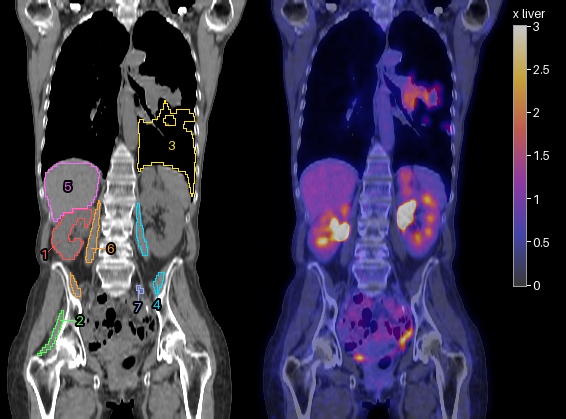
18F-FDG PET/CT, coronal view; CT on the left, PET fused with CT on the right.
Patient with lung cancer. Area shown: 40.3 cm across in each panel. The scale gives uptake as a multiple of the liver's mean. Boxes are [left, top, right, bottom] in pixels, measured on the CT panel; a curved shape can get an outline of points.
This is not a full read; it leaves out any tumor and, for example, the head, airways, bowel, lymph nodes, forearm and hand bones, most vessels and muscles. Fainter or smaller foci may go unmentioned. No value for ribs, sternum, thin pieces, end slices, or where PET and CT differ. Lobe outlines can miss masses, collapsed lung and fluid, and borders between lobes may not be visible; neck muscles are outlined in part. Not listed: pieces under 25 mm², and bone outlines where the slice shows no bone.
The plane lies in the middle of the trunk.
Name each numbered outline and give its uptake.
1: right kidney, mean uptake 1.5 times the liver's
2: right gluteus minimus
3: left lower lobe, mean uptake 0.2 times the liver's
4: left psoas and iliacus, mean uptake 0.3 times the liver's
5: liver, here 1.0 times the whole liver's mean
6: right psoas and iliacus, mean uptake 0.7 times the liver's
7: left iliac vein
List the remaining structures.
Left kidney: [142, 191, 183, 255]; mean uptake 1.4 times the liver's
Right lower lobe: [42, 72, 120, 177]; mean uptake 0.2 times the liver's
Right middle lobe: [48, 103, 64, 112]
Left upper lobe: [133, 13, 195, 112]; mean uptake 0.1 times the liver's
Right upper lobe: [50, 13, 128, 105]; mean uptake 0.2 times the liver's
Spleen: [158, 166, 189, 205] and [144, 172, 153, 190]; mean uptake 0.8 times the liver's
Aorta: [122, 88, 137, 149] and [128, 50, 144, 65]; mean uptake 0.7 times the liver's
Pulmonary artery: [141, 78, 152, 90] and [152, 100, 156, 108]
Left gluteus medius: outline 174,269 184,269 186,272 189,302 193,312 198,316 205,328 209,346 201,346 189,325 180,315 172,293; mean uptake 0.3 times the liver's
Right gluteus medius: [29, 269, 60, 355]; mean uptake 0.4 times the liver's
Left gluteus minimus: outline 171,300 175,303 178,315 181,316 184,324 189,328 190,334 197,344 197,349 188,343 179,322 174,318
Left ilium and acetabulum: [155, 256, 184, 362]; mean uptake 0.4 times the liver's
Left inferior pubic (ischiopubic) ramus: [144, 372, 149, 384]
Right ilium and acetabulum: outline 52,263 61,263 69,281 70,293 80,303 80,318 77,327 85,353 84,365 73,365 77,353 70,349 69,346 62,346 59,349 56,343 67,312 67,297 61,275 54,268 51,268; mean uptake 0.4 times the liver's
Right inferior pubic (ischiopubic) ramus: [94, 375, 99, 390]
Sacrum: [111, 291, 123, 296]
Left clavicle: [179, 6, 185, 15]
Right clavicle: [71, 3, 79, 12]
Left femur: [166, 335, 210, 418]; mean uptake 0.2 times the liver's
Right femur: [26, 341, 75, 418]; mean uptake 0.2 times the liver's
Left humerus: [205, 0, 233, 30]; mean uptake 0.1 times the liver's
Right humerus: [25, 0, 52, 27]; mean uptake 0.1 times the liver's
Right scapula: [39, 22, 52, 33]
Vertebrae (parts of 10 levels): [105, 0, 139, 8] and [117, 6, 135, 21] and [122, 22, 129, 30] and [114, 144, 129, 155] and [108, 159, 135, 177] and [104, 181, 135, 199] and [103, 200, 134, 221] and [102, 222, 132, 243] and [98, 244, 132, 262] and [97, 263, 134, 287]; mean uptake 0.6 times the liver's
Right ribs: [111, 6, 116, 12] and [80, 16, 91, 24] and [56, 50, 60, 58] and [51, 66, 54, 74] and [46, 84, 50, 93] and [44, 100, 48, 108] and [43, 116, 47, 127] and [41, 138, 44, 149] and [38, 163, 40, 171] and [40, 188, 42, 196] and [49, 213, 52, 218]
Left ribs: [167, 19, 176, 27] and [191, 53, 195, 62] and [196, 72, 199, 80] and [196, 91, 200, 99] and [194, 106, 198, 115] and [194, 125, 198, 133] and [195, 144, 198, 155] and [196, 166, 198, 174] and [193, 194, 197, 202] and [186, 216, 189, 221]
Increased uptake in or close to the left kidney lies at [141, 200, 159, 230], [160, 235, 163, 240] and [168, 197, 174, 202]; highest among them: peak above 3 times the liver's mean, the top of the scale. On PET there is increased uptake at [61, 216, 93, 246] and [87, 209, 88, 212], in or next to the right kidney (highest among them: peak above 3 times the liver's mean, the top of the scale).
There is a focus of increased uptake in the chest, left of the midline (peak uptake 2.1 times the liver's mean), at [154, 78, 183, 105]. Focal uptake in the chest, left of the midline, next to the pulmonary artery, at [148, 94, 149, 102]: peak uptake 1.7 times the liver's mean.
There is also increased uptake at [144, 328, 155, 346] and [100, 356, 106, 359] (brightest of these: peak above 3 times the liver's mean, the top of the scale).